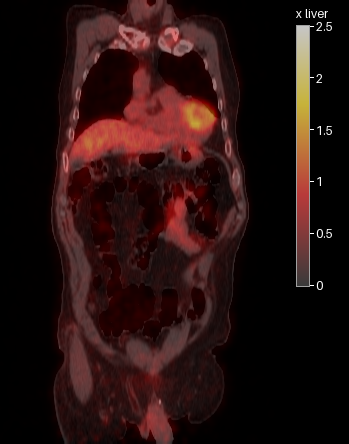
PET/CT with FDG, coronal slice; PET fused with CT.
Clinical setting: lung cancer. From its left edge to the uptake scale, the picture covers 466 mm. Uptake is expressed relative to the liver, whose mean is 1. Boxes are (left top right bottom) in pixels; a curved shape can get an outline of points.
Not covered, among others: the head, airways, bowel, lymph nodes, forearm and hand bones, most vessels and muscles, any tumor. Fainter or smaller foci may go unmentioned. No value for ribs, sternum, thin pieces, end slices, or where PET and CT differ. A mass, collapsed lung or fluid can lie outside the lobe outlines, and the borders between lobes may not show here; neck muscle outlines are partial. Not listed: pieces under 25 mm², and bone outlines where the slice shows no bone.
The plane lies in the front part of the trunk.
Gallbladder at (70 163 83 171). Liver, (69 119 175 165), here 0.9 times the whole liver's mean. Right middle lobe (75 91 128 137): mean uptake 0.2 times the liver's. Left upper lobe (158 53 220 115): mean uptake 0.1 times the liver's. The right upper lobe is at (82 50 137 96), mean uptake 0.2 times the liver's. Stomach (135 144 203 168): mean uptake 0.4 times the liver's. Myocardium at (182 103 213 133). The right atrium is at (124 97 146 124), mean uptake 0.7 times the liver's. Left ventricle at (194 113 206 124). Right ventricle, (145 91 206 140), mean uptake 0.7 times the liver's. Aorta, (133 69 148 99), mean uptake 0.6 times the liver's. The pulmonary artery is at (158 88 169 93). Left clavicle at (165 28 178 40). The right clavicle is at (119 25 144 46), mean uptake 0.5 times the liver's. Sternum at (158 34 171 52) and (142 38 149 46). Right ribs: (112 44 124 49) and (95 53 98 62) and (84 72 87 80) and (76 91 80 99) and (73 109 78 118) and (69 128 73 140) and (63 153 67 171). Left ribs at (182 41 191 52) and (204 59 206 68) and (213 78 215 90) and (218 100 221 112) and (221 119 225 130) and (225 141 230 155) and (233 169 239 180).